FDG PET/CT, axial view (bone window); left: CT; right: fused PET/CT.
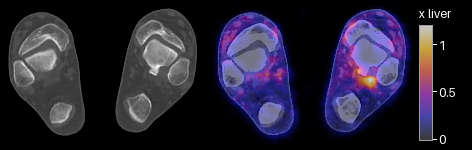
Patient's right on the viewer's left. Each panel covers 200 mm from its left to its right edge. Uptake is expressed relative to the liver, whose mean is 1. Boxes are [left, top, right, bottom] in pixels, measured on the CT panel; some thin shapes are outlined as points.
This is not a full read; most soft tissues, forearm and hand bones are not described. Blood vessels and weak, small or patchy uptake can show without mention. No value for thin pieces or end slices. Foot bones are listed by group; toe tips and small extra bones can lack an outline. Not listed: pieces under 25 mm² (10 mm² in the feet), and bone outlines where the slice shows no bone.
The slice passes through the ankles or feet.
Anatomy and uptake:
Left fibula: [168, 57, 188, 84]; mean uptake 0.1 times the liver's
Right fibula: [13, 59, 35, 87]; mean uptake 0.1 times the liver's
Left tibia: [137, 20, 185, 53]; mean uptake 0.2 times the liver's
Right tibia: [19, 23, 69, 58]; mean uptake 0.1 times the liver's
Left tarsal bones: [142, 36, 182, 75] and [126, 92, 152, 122]; mean uptake 0.1 times the liver's
Right tarsal bones: [22, 42, 58, 78] and [50, 102, 72, 125]; mean uptake 0.1 times the liver's
Focal uptake in the left ankle or foot, next to the left tarsal bones, at [152, 76, 166, 86]: peak over 1.2 x liver, where the scale ends. Blood vessels and other physiologic uptake can look like this, as can disease.